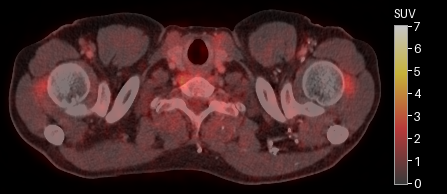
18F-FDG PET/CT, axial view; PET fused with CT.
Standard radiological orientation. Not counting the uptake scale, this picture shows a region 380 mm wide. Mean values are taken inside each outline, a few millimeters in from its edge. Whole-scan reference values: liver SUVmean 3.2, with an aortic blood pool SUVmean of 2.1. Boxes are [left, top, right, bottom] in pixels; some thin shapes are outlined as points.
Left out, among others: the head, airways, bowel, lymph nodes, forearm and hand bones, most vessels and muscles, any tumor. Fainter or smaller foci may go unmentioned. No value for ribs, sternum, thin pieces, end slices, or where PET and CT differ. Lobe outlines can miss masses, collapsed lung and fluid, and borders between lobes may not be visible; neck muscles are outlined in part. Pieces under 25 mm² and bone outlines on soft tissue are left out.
Level of the thoracic inlet.
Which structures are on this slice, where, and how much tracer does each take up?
On this slice:
Left thyroid lobe: [214, 49, 226, 66]
Right thyroid lobe: [168, 45, 184, 70]
Left deep back muscles: [203, 116, 230, 146]; SUVmean about 1.2
Right deep back muscles: [162, 115, 187, 142]; SUVmean about 1.2
Left clavicle: [256, 77, 285, 121]; SUVmean about 0.8
Right clavicle: [105, 76, 139, 122]; SUVmean about 0.7
Left humerus: [302, 61, 344, 107]; SUVmean about 0.3
Right humerus: [47, 63, 89, 110]; SUVmean about 0.4
Left scapula: [281, 83, 329, 120] and [327, 125, 347, 143]; SUVmean about 0.8
Right scapula: [62, 83, 109, 119] and [44, 125, 63, 144]; SUVmean about 0.8
Vertebrae (parts of two levels): [180, 78, 213, 97] and [157, 98, 185, 111] and [209, 101, 237, 115] and [180, 106, 213, 131]; SUVmean about 1.7
Right rib: [151, 98, 160, 106]
Left rib: [236, 103, 244, 109]